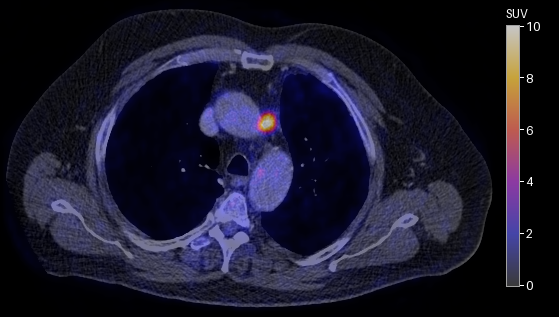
[18F]FDG PET/CT, axial slice; fused image.
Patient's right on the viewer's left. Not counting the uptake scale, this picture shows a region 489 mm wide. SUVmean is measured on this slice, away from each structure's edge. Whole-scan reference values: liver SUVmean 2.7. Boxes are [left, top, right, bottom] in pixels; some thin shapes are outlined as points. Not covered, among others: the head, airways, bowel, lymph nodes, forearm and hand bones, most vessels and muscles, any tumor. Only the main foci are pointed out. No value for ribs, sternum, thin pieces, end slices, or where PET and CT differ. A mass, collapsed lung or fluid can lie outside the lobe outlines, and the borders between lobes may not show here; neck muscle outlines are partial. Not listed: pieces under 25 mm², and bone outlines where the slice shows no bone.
The slice passes through the chest.
The left lower lobe is at [261, 211, 333, 252], SUVmean 0.5, well below the liver. The left upper lobe is at [275, 76, 368, 237], SUVmean 0.5, well below the liver. The right upper lobe is at [106, 64, 217, 238], SUVmean 0.3, well below the liver. Aorta, [249, 150, 293, 210] and [217, 93, 262, 138], SUVmean 1.6, below the liver. Left deep back muscles, [232, 247, 270, 275], SUVmean 0.7. Right deep back muscles, [183, 244, 220, 270], SUVmean 1.0. Left scapula: outline 408,213 417,218 413,224 395,227 380,243 358,254 356,258 349,256 342,258 334,269 330,269 333,261 376,243 400,217. The right scapula is at outline 57,200 67,202 82,217 90,230 105,240 118,242 131,256 114,243 106,242 93,235 73,213 54,210 52,203. Sternum: [242, 52, 272, 69]. The vertebrae (parts of two levels) are at [214, 193, 248, 226] and [209, 227, 222, 235] and [235, 231, 245, 237] and outline 211,235 219,235 223,239 234,239 240,236 248,238 231,251 227,270 221,269 224,263 223,248 220,242 and [191, 238, 208, 249], SUVmean 1.8. Right ribs: [160, 56, 185, 70] and [97, 108, 114, 169] and outline 209,214 213,216 209,228 183,246 147,249 129,237 130,233 140,241 149,242 174,239 202,225. The left ribs are at outline 329,73 348,96 353,97 353,106 364,121 373,144 374,158 366,150 348,105 326,82 and outline 343,239 347,239 344,244 323,260 311,264 295,263 295,261 302,261 309,256 316,255 324,248.
There is a focus of increased uptake in the chest, left of the midline, next to the aorta (peak above SUV 10, the top of the scale), at [257, 111, 276, 132].